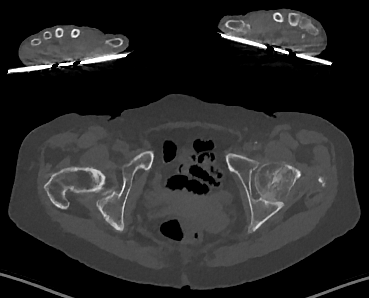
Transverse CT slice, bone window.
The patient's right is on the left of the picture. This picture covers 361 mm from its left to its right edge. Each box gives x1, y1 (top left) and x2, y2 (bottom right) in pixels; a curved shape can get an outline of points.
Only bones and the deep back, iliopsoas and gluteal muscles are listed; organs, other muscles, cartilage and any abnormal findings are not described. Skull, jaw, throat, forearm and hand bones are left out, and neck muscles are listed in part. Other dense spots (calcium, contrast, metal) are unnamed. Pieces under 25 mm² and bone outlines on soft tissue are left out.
The slice passes through the pelvis.
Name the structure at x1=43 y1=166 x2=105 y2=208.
Right femur.
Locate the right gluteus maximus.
Outline 51,210 84,219 109,235 148,247 161,256 164,263 159,268 152,268 115,254 60,226 52,217.
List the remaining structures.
Right acetabulum, superior pubic ramus and ischium: outline 146,149 154,151 154,160 149,170 138,170 132,177 123,206 123,229 118,231 104,222 97,201 109,192 120,190 123,166
Left iliopsoas: x1=265 y1=139 x2=291 y2=158
Left acetabulum, superior pubic ramus and ischium: outline 226,152 257,161 258,167 252,174 252,191 283,203 277,213 252,233 249,233 252,220 249,200 238,175 227,168
Left femur: x1=255 y1=163 x2=327 y2=200
Left gluteus maximus: outline 319,196 330,199 330,204 308,231 278,248 231,265 209,263 209,258 218,250 284,224 305,212
Right iliopsoas: x1=85 y1=144 x2=108 y2=163